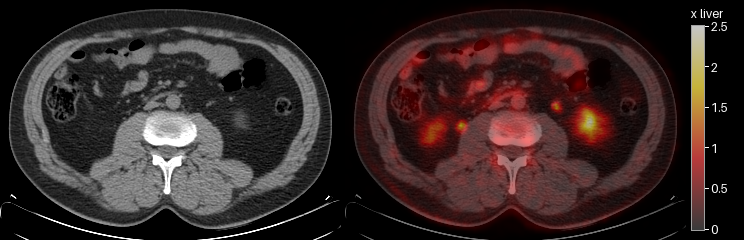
[18F]FDG PET/CT, axial view; CT on the left, PET fused with CT on the right.
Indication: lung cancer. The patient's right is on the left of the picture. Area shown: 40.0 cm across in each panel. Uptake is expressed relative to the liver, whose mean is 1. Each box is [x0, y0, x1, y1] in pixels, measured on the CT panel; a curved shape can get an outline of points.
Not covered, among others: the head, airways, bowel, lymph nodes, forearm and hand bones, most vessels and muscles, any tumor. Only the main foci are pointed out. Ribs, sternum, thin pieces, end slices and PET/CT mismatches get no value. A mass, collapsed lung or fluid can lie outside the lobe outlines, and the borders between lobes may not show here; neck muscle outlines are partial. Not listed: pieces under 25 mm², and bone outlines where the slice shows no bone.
The slice passes through the abdomen.
The aorta is at [166, 94, 180, 108]. Inferior vena cava at [145, 100, 157, 108]. The left deep back muscles are at [173, 164, 228, 211], mean uptake 0.2 times the liver's. Right deep back muscles [104, 164, 161, 209]: mean uptake 0.3 times the liver's. Left psoas, [197, 117, 220, 156], mean uptake 0.2 times the liver's. Right psoas, [115, 115, 143, 153], mean uptake 0.3 times the liver's. Vertebra at [143, 127, 194, 146] and outline 154,156 160,157 165,162 177,157 180,159 180,164 175,166 170,173 167,193 164,192 164,172 158,164 153,163.
There is increased uptake at [241, 117, 247, 126] (peak uptake 2.4 times the liver's mean).